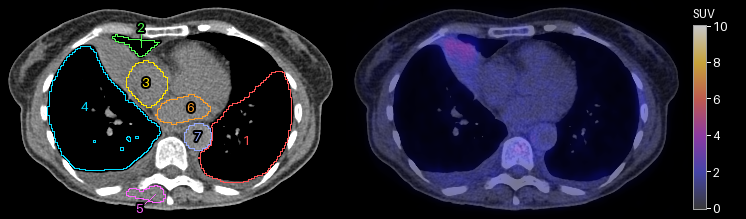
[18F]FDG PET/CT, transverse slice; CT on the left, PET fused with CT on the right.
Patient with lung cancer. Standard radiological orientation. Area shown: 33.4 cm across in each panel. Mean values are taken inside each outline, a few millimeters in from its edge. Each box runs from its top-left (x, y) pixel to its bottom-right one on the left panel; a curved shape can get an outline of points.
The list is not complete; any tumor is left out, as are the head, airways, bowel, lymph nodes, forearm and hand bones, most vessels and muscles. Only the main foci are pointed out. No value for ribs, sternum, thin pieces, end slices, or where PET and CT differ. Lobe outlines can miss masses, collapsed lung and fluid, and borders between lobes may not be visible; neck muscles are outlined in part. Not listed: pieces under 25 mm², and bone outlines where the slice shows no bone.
Thoracic level.
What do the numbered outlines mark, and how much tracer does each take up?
1: left lower lobe, SUVmean 0.5
2: right middle lobe
3: right atrium, SUVmean 1.3
4: right lower lobe, SUVmean 0.5
5: right deep back muscles, SUVmean 0.8
6: left atrium, SUVmean 1.3
7: aorta, SUVmean 1.6
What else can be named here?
Left upper lobe: outline (198, 34) (222, 34) (247, 40) (264, 49) (280, 70) (271, 71) (247, 96) (231, 104) (234, 88) (231, 62) (216, 45) (205, 39) (191, 38); SUVmean 0.4
Myocardium: outline (212, 59) (227, 66) (233, 79) (227, 104) (216, 111) (211, 106) (220, 93) (220, 77) (214, 73) (202, 78) (184, 76) (184, 72); SUVmean 1.0
Left ventricle: (180, 74) to (220, 105); SUVmean 1.3
Right ventricle: (155, 43) to (213, 76); SUVmean 1.1
Left deep back muscles: (175, 188) to (216, 204); SUVmean 0.9
Sternum: (144, 26) to (185, 37)
Vertebra: (157, 137) to (187, 170) and (138, 174) to (202, 192); SUVmean 2.1
Right ribs: (72, 29) to (97, 47) and (43, 76) to (53, 91) and (41, 106) to (46, 119) and (47, 131) to (54, 148) and (63, 160) to (82, 182) and (97, 186) to (120, 195)
Left ribs: (228, 26) to (262, 45) and (286, 74) to (296, 88) and (295, 105) to (300, 122) and (288, 131) to (296, 148) and (254, 163) to (277, 187) and (214, 186) to (236, 193)
There is a focus of increased uptake in the chest, right of the midline, next to the right middle lobe (peak SUV 3.5 in this picture), at (98, 38) to (128, 62).